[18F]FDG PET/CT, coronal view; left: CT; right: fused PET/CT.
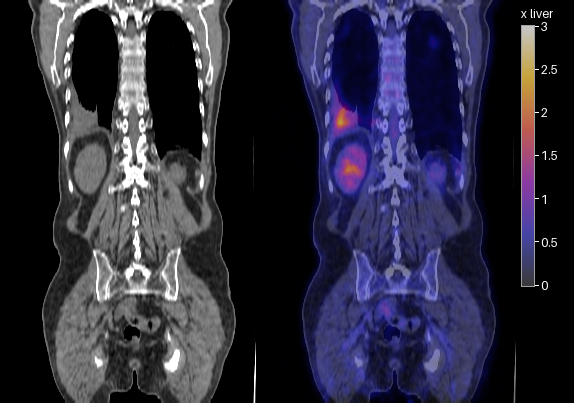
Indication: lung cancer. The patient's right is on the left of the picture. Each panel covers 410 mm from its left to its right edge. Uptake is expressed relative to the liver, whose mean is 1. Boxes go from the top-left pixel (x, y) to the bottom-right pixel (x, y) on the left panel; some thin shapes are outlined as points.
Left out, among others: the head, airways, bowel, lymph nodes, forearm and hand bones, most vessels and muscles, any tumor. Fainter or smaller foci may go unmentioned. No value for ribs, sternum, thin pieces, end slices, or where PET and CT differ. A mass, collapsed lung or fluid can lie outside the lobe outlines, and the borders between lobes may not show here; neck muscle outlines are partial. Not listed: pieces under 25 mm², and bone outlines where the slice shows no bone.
The plane lies in the back part of the trunk.
On this slice:
Left kidney: (170, 162) to (186, 183)
Right kidney: (74, 144) to (106, 193); about 1.2 x liver
Lower lobe of the left lung: (146, 12) to (200, 155); about 0.3 x liver
Lower lobe of the right lung: (72, 37) to (117, 127); about 0.3 x liver
Upper lobe of the left lung: (170, 12) to (174, 15) and (176, 16) to (179, 18)
Upper lobe of the right lung: (75, 9) to (114, 52); about 0.3 x liver
Left paraspinal muscles: (140, 178) to (177, 261) and (134, 0) to (147, 8); about 0.3 x liver
Right paraspinal muscles: (97, 194) to (131, 268) and (114, 0) to (126, 8); about 0.3 x liver
Left gluteus maximus: (173, 278) to (223, 402); about 0.3 x liver
Right gluteus maximus: (56, 278) to (101, 402); about 0.3 x liver
Left gluteus medius: (178, 256) to (192, 296); about 0.3 x liver
Right gluteus medius: (84, 259) to (95, 290)
Left iliac bone: (162, 250) to (180, 299); about 0.5 x liver
Left ischium: (165, 350) to (179, 371)
Left pelvic bone: (167, 331) to (170, 340)
Right iliac bone: (93, 250) to (112, 299); about 0.6 x liver
Right ischium: (95, 356) to (102, 368)
Sacrum: (108, 262) to (166, 299); about 0.5 x liver
Left scapula: outline (178, 0) (181, 0) (182, 3) (204, 3) (205, 0) (213, 0) (213, 2) (210, 3) (210, 5) (205, 5) (204, 8) (201, 9) (201, 15) (202, 18) (204, 19) (207, 28) (207, 46) (210, 53) (210, 65) (212, 66) (212, 77) (210, 83) (206, 83) (206, 75) (208, 74) (210, 56) (206, 46) (206, 28) (205, 25) (203, 24) (203, 19) (200, 18) (199, 12) (196, 5) (180, 5)
Right scapula: outline (50, 0) (59, 0) (60, 3) (70, 3) (71, 0) (85, 0) (85, 2) (74, 2) (68, 8) (65, 5) (63, 9) (63, 21) (60, 22) (58, 28) (55, 47) (55, 71) (58, 75) (59, 83) (54, 83) (51, 66) (53, 65) (57, 25) (59, 24) (59, 19) (62, 18) (63, 12) (59, 5) (54, 5)
Vertebrae (parts of 15 levels): (127, 0) to (132, 2) and (110, 0) to (150, 15) and (120, 16) to (126, 30) and (135, 16) to (142, 27) and (121, 37) to (142, 52) and (121, 53) to (143, 68) and (120, 72) to (143, 86) and (120, 87) to (143, 102) and (122, 103) to (130, 115) and (136, 103) to (143, 115) and (122, 119) to (127, 130) and (139, 119) to (144, 130) and (137, 134) to (147, 161) and (121, 137) to (131, 158) and (117, 156) to (158, 186) and (118, 181) to (125, 190) and (145, 181) to (150, 186) and (109, 187) to (116, 193) and (131, 187) to (139, 205) and (121, 206) to (123, 211) and (132, 209) to (138, 224) and (133, 231) to (139, 246) and (135, 247) to (140, 258); about 0.7 x liver
Right ribs: outline (92, 0) (106, 0) (106, 2) (104, 3) (104, 5) (93, 5) (92, 6) (92, 8) (86, 8) (85, 9) (85, 11) (82, 11) (81, 12) (81, 15) (78, 15) (77, 16) (77, 18) (74, 18) (73, 19) (73, 21) (73, 19) (75, 15) (75, 12) (77, 11) (77, 9) (80, 9) (81, 8) (81, 6) (86, 6) (87, 5) (87, 3) (91, 3) (92, 2) and (112, 16) to (117, 24) and (118, 31) to (120, 40) and (67, 34) to (72, 46) and (64, 53) to (68, 61) and (64, 69) to (68, 77) and (66, 91) to (69, 102) and (65, 112) to (68, 127) and (117, 122) to (120, 127) and (64, 141) to (68, 155) and (69, 181) to (71, 193)
Left ribs: (159, 0) to (181, 11) and (144, 16) to (149, 24) and (187, 22) to (194, 33) and (141, 31) to (145, 40) and (193, 44) to (199, 52) and (195, 59) to (201, 68) and (198, 81) to (202, 93) and (145, 100) to (148, 108) and (200, 103) to (203, 115) and (146, 122) to (151, 124) and (203, 131) to (207, 146) and (152, 147) to (156, 152) and (200, 175) to (202, 186)
On PET there is increased uptake at (86, 166) to (90, 171), in or next to the right kidney (up to 2.1 x liver).
Focal uptake in the lower chest or upper abdomen, right of the midline, at (78, 116) to (82, 124): up to 2.3 x liver.